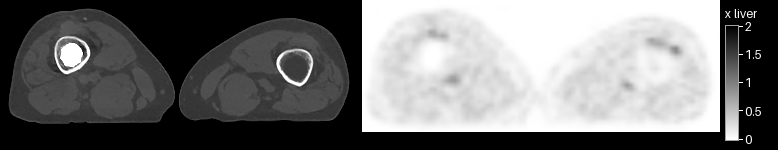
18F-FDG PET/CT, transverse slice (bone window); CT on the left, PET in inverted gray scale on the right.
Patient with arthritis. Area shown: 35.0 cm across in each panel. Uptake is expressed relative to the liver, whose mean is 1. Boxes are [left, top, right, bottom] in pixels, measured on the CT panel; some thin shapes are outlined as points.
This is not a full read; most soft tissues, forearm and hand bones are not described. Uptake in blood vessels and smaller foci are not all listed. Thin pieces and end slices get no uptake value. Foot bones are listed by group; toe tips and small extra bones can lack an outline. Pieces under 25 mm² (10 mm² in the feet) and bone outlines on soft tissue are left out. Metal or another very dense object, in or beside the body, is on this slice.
Thigh level.
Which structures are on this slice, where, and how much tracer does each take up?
Anatomy and uptake:
- Left femur: [276, 47, 314, 86]; about 0.1 x liver
- Right femur: [53, 35, 89, 74]; about 0.1 x liver
A focus of increased uptake lies in the left thigh, next to the left femur, at [310, 47, 315, 52]; up to 0.9 x liver. A blood vessel, other physiologic uptake, inflammation or a lesion can look like this.